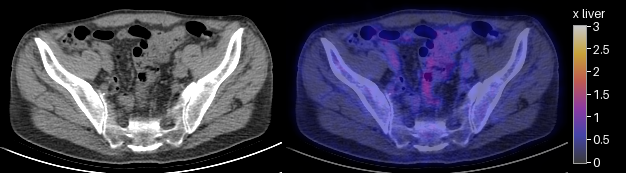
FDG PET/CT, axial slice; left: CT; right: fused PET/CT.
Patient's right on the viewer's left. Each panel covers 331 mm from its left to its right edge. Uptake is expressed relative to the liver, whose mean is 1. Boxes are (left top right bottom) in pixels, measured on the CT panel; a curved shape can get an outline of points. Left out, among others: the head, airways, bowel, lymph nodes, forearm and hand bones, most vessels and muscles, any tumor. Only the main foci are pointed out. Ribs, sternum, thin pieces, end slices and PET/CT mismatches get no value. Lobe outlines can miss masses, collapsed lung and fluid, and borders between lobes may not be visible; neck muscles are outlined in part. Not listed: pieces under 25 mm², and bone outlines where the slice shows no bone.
Pelvic level.
Left iliac artery at (175 51 179 58). Right iliac artery at (100 52 106 57). Left iliac vein at (174 63 186 77). Right iliac vein at (101 58 111 71). Left gluteus maximus outline 244,106 249,106 250,113 240,126 198,144 187,144 190,138 209,125: mean uptake 0.3 times the liver's. Right gluteus maximus, outline 32,109 42,110 100,137 108,147 108,152 99,152 43,130 32,120, mean uptake 0.3 times the liver's. The left gluteus medius is at outline 257,45 262,48 265,56 264,75 260,84 247,99 209,118 209,112 224,91 251,66, mean uptake 0.3 times the liver's. Right gluteus medius outline 21,57 26,59 35,79 77,110 83,117 81,120 73,120 44,108 24,95 17,74 17,64: mean uptake 0.3 times the liver's. Left gluteus minimus outline 246,35 255,41 248,64 240,75 221,89 221,83 238,63 242,39: mean uptake 0.3 times the liver's. Right gluteus minimus at outline 31,46 35,49 42,67 68,92 70,99 53,90 36,74 28,58. Left iliopsoas, (180 26 235 77), mean uptake 0.3 times the liver's. Right iliopsoas (48 40 99 78): mean uptake 0.4 times the liver's. Left ilium, outline 239,29 242,29 242,34 237,63 216,89 195,129 189,132 185,123 185,110 191,98 192,84 222,62, mean uptake 0.6 times the liver's. Right ilium, outline 36,38 49,48 65,70 88,83 98,96 104,108 99,131 71,93 49,75, mean uptake 0.6 times the liver's. Sacrum outline 188,87 191,91 184,107 186,132 177,145 159,136 157,140 161,144 157,147 134,150 128,146 132,139 125,134 120,136 121,144 114,147 103,135 105,108 100,95 117,126 126,128 130,121 157,120 158,126 166,131 175,126 176,121 170,110: mean uptake 0.5 times the liver's.